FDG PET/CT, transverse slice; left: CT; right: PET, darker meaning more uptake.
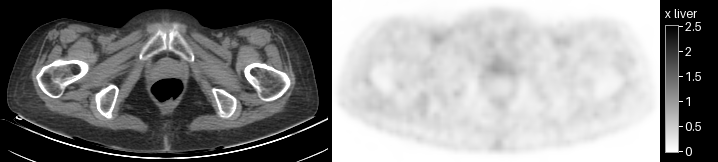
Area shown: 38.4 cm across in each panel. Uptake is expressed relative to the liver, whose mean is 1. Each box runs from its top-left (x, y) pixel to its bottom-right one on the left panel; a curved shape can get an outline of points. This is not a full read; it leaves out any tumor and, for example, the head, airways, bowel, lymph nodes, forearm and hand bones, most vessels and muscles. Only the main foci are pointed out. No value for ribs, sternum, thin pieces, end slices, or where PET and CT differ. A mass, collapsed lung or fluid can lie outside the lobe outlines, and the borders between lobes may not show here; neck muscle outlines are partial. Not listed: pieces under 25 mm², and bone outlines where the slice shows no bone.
Pelvis.
Right femoral artery at (99, 36) to (103, 40). Left gluteus maximus, (191, 104) to (280, 131), mean uptake 0.3 times the liver's. Right gluteus maximus outline (47, 100) (75, 103) (109, 120) (116, 117) (134, 118) (145, 128) (116, 129) (95, 125) (52, 110) (47, 106): mean uptake 0.4 times the liver's. Left iliopsoas (239, 46) to (256, 62): mean uptake 0.3 times the liver's. Right iliopsoas (70, 38) to (91, 55): mean uptake 0.3 times the liver's. The left ischium is at (212, 89) to (236, 117), mean uptake 0.2 times the liver's. Left pubic bone (168, 26) to (193, 61): mean uptake 0.5 times the liver's. Right ischium (96, 85) to (117, 117): mean uptake 0.3 times the liver's. Right pubic bone (139, 28) to (166, 59): mean uptake 0.5 times the liver's. The left femur is at (244, 63) to (289, 100), mean uptake 0.2 times the liver's. The right femur is at (37, 59) to (89, 97), mean uptake 0.2 times the liver's.